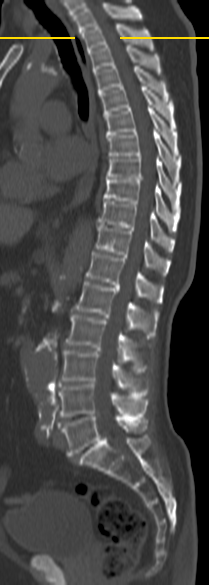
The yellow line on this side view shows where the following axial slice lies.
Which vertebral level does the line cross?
The line runs through the body of T2.
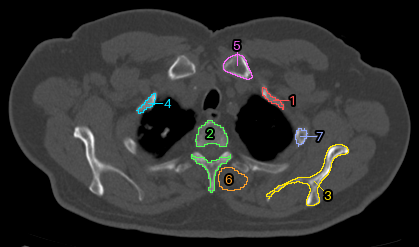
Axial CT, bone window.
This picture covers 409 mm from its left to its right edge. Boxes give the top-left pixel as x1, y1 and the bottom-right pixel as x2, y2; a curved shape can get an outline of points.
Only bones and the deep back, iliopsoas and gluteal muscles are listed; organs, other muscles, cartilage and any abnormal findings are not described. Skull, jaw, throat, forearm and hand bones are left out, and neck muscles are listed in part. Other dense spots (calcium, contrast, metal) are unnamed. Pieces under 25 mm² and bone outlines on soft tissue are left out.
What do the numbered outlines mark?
1: left 1st rib
2: T2 vertebra
3: left scapula
4: right 1st rib
5: left clavicle
6: left deep back muscles
7: left 2nd rib
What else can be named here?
Part of T3: x1=233 y1=162 x2=247 y2=172 and x1=176 y1=164 x2=189 y2=172 and x1=221 y1=151 x2=230 y2=156 and x1=193 y1=153 x2=203 y2=156
Left 3rd rib: x1=243 y1=156 x2=287 y2=172
Right 2nd rib: x1=124 y1=139 x2=135 y2=153
Right 3rd rib: x1=150 y1=161 x2=176 y2=169
Right clavicle: x1=166 y1=55 x2=195 y2=79
Right scapula: outline 78,124 85,124 92,131 97,156 123,174 105,171 100,178 103,186 100,195 89,187 92,173 85,158 85,146 73,135 and x1=135 y1=185 x2=140 y2=198
Right deep back muscles: x1=176 y1=165 x2=206 y2=189